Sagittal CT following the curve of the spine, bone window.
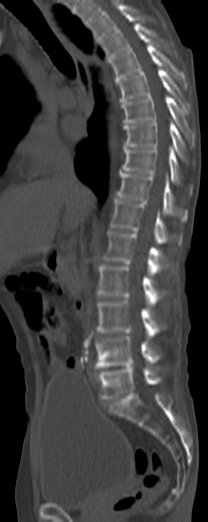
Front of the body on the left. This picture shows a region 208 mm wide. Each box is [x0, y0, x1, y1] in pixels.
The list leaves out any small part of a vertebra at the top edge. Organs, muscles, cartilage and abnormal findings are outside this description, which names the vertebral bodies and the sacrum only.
[{"structure": "T3", "location": "[76, 0, 96, 20] (cut by the top edge)"}, {"structure": "T4", "location": "[87, 15, 113, 37]"}, {"structure": "T5", "location": "[101, 32, 127, 56]"}, {"structure": "T6", "location": "[111, 53, 139, 77]"}, {"structure": "T7", "location": "[120, 75, 148, 98]"}, {"structure": "T8", "location": "[124, 99, 154, 122]"}, {"structure": "T9", "location": "[128, 123, 157, 146]"}, {"structure": "T10", "location": "[125, 150, 155, 173]"}, {"structure": "T11", "location": "[120, 174, 151, 200]"}, {"structure": "T12", "location": "[111, 202, 144, 229]"}, {"structure": "L1", "location": "[105, 234, 136, 260]"}, {"structure": "L2", "location": "[100, 267, 128, 296]"}, {"structure": "L3", "location": "[100, 303, 128, 332]"}, {"structure": "L4", "location": "[98, 336, 130, 365]"}, {"structure": "L5", "location": "[101, 368, 133, 398]"}, {"structure": "sacrum and coccyx", "location": "[108, 390, 191, 512]"}]